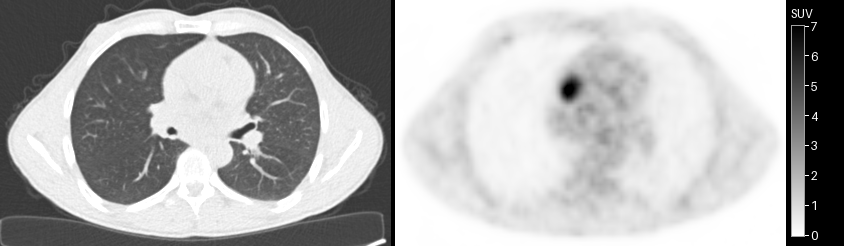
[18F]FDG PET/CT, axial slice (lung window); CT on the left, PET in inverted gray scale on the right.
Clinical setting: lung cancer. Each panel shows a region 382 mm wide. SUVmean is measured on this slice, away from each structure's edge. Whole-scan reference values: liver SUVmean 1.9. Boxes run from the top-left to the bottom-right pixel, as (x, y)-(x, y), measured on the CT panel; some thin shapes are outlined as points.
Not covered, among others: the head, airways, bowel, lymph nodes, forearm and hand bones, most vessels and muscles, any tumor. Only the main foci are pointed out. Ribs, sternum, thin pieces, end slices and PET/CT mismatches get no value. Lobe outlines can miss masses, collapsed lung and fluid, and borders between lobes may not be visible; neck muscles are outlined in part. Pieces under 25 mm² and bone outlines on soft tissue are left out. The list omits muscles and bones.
Thoracic level.
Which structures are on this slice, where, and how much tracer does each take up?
Lower lobe of the left lung, (217, 141)-(313, 200), mean SUV 0.6, well below the liver. Lower lobe of the right lung, (79, 134)-(187, 203), mean SUV 0.4, well below the liver. Middle lobe of the right lung at (157, 94)-(163, 102). The upper lobe of the left lung is at (217, 32)-(320, 157), mean SUV 0.4, well below the liver. The upper lobe of the right lung is at (70, 34)-(204, 165), mean SUV 0.3, well below the liver. The right atrium is at (170, 57)-(187, 77). Aorta (190, 55)-(221, 94) and (208, 143)-(232, 166): mean SUV 1.9, similar to the liver. Pulmonary artery (222, 60)-(252, 100) and (156, 117)-(170, 128) and (250, 134)-(261, 145): mean SUV 1.7, similar to the liver.
Focal uptake in the chest, right of the midline, next to the upper lobe of the right lung, at (164, 90)-(188, 103): SUV up to 6.9 here.